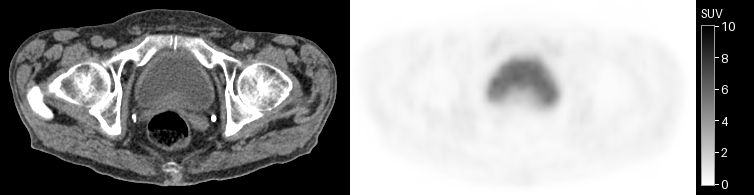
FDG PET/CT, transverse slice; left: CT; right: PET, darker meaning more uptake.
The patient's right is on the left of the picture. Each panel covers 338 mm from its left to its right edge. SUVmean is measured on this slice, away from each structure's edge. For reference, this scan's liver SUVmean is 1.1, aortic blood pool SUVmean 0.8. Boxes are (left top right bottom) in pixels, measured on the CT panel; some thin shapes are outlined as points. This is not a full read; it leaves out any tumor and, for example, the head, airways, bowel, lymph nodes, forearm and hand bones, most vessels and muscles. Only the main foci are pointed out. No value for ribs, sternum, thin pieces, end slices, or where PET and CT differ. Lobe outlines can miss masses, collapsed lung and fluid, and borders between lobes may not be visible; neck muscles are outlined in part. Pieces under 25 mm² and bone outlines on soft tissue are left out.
The slice passes through the pelvis.
| Structure | Location | Uptake |
|---|---|---|
| urinary bladder | (136 51 213 109) | peak SUV 6.1 in this picture |
| left femoral artery | (243 38 255 49) | - |
| right femoral artery | (91 36 101 46) | - |
| left femoral vein | (231 42 242 51) | - |
| right femoral vein | (103 39 115 47) | - |
| left gluteus maximus | outline 305,121 313,122 312,134 289,151 224,168 205,171 193,168 193,162 203,156 231,145 266,138 | SUVmean about 0.5 |
| right gluteus maximus | outline 36,121 73,128 114,149 141,156 152,165 152,171 142,174 54,148 34,132 33,122 | SUVmean about 0.5 |
| left iliopsoas | (257 45 282 61) | SUVmean about 0.6 |
| right iliopsoas | (63 44 88 60) | SUVmean about 0.6 |
| left acetabulum, ischium and pubic bone | outline 179,36 201,38 216,52 241,62 235,68 233,91 248,104 259,108 261,115 243,124 235,134 226,135 226,79 222,68 205,66 189,51 176,46 | SUVmean about 0.7 |
| right acetabulum, ischium and pubic bone | outline 150,35 169,36 172,41 160,47 144,64 130,63 122,67 119,73 119,132 106,134 89,112 116,87 111,68 103,62 136,47 | SUVmean about 0.8 |
| coccyx or lowest sacrum | (168 162 176 171) | - |
| left femur | (238 63 293 111) | SUVmean about 0.3 |
| right femur | (26 62 110 118) | SUVmean about 0.3 |